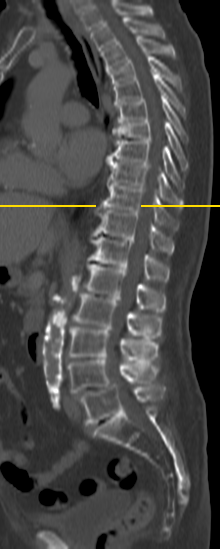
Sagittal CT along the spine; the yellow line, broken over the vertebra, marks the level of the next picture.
Level: T10.
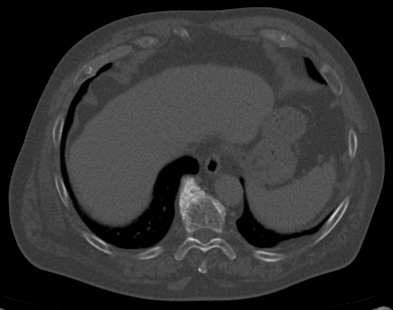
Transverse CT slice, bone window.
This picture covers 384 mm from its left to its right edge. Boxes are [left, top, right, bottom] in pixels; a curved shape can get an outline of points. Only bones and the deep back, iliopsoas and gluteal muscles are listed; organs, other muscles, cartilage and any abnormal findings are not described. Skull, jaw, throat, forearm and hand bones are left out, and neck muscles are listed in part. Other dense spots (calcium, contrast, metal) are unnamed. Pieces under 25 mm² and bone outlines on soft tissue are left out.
| Structure | Location |
|---|---|
| part of T9 | [198, 260, 205, 272] |
| T10 | [180, 177, 224, 233] and [175, 236, 234, 259] |
| left rib 7 | [322, 65, 341, 93] |
| left rib 8 | [349, 130, 356, 158] |
| left rib 9 | outline 345,199 347,199 347,205 341,218 331,228 330,232 314,244 315,240 322,236 329,217 |
| left rib 10 | [254, 251, 281, 261] |
| right rib 6 | [74, 65, 93, 82] |
| right rib 7 | [52, 116, 62, 145] |
| right rib 8 | [55, 177, 67, 207] |
| right rib 9 | [85, 233, 113, 255] |
| right rib 10 | [138, 246, 162, 258] |
| left paraspinal muscles | [209, 253, 261, 275] |
| right paraspinal muscles | [138, 253, 197, 275] |